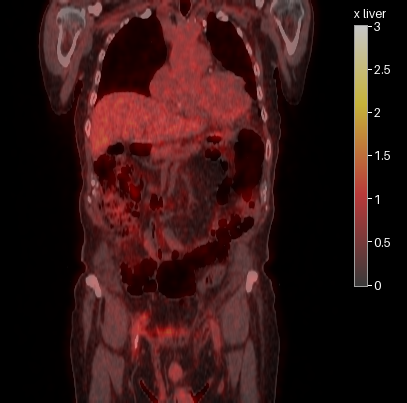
18F-FDG PET/CT, coronal reformat; PET fused with CT.
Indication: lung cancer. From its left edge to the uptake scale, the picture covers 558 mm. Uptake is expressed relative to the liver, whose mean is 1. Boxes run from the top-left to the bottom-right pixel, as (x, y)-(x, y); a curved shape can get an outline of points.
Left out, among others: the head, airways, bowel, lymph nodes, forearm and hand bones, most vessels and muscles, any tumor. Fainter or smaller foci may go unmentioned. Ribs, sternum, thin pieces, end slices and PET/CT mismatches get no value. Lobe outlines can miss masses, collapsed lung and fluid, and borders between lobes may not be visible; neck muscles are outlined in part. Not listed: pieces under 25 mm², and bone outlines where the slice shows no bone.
The plane lies in the front part of the trunk.
Structures:
Liver: (89, 94)-(205, 158); here 1.0 times the whole liver's mean
Right middle lobe: (98, 62)-(158, 93); mean uptake 0.3 times the liver's
Left upper lobe: (207, 12)-(256, 96); mean uptake 0.2 times the liver's
Right upper lobe: (103, 16)-(165, 65); mean uptake 0.2 times the liver's
Pancreas: (150, 144)-(172, 158) and (183, 144)-(200, 155); mean uptake 0.7 times the liver's
Stomach: (202, 131)-(228, 146); mean uptake 0.7 times the liver's
Myocardium: outline (211, 72) (228, 72) (229, 75) (234, 75) (235, 78) (239, 78) (245, 93) (248, 94) (250, 100) (249, 111) (245, 118) (242, 121) (238, 121) (237, 124) (220, 124) (219, 121) (213, 121) (209, 115) (204, 115) (202, 109) (194, 102) (194, 97) (192, 96) (194, 91) (195, 94) (201, 94) (204, 97) (206, 105) (221, 119) (233, 119) (234, 116) (239, 116) (240, 112) (243, 111) (245, 100) (238, 90) (237, 84) (230, 80) (229, 77) (217, 77) (216, 80) (207, 83) (206, 86) (202, 83) (204, 75) (210, 75); mean uptake 0.8 times the liver's
Right atrium: (150, 66)-(181, 108); mean uptake 0.8 times the liver's
Left ventricle: (194, 78)-(244, 118); mean uptake 0.8 times the liver's
Right ventricle: (174, 91)-(203, 118); mean uptake 0.7 times the liver's
Aorta: (169, 22)-(199, 86); mean uptake 0.8 times the liver's
Left external iliac or femoral artery: (210, 322)-(219, 349)
Right external iliac or femoral artery: (131, 322)-(138, 349)
Portal and splenic vein: (166, 153)-(189, 158)
Pulmonary artery: (192, 47)-(209, 68); mean uptake 0.7 times the liver's
Left iliopsoas: (222, 284)-(248, 343); mean uptake 0.3 times the liver's
Right iliopsoas: (103, 294)-(128, 349); mean uptake 0.5 times the liver's
Left ilium: (246, 272)-(256, 290)
Right ilium: (87, 275)-(100, 296)
Left humerus: (270, 0)-(303, 55); mean uptake 0.2 times the liver's
Right humerus: (56, 6)-(85, 68); mean uptake 0.3 times the liver's
Left scapula: (256, 0)-(263, 5)
Right scapula: (81, 3)-(101, 15) and (59, 0)-(71, 5)
Right ribs: (140, 9)-(149, 18) and (121, 19)-(127, 27) and (106, 34)-(113, 43) and (99, 50)-(104, 61) and (95, 72)-(99, 83) and (90, 94)-(95, 105) and (86, 119)-(89, 136)
Left ribs: (217, 12)-(226, 21) and (237, 28)-(242, 36) and (246, 44)-(250, 55) and (254, 66)-(259, 74) and (257, 87)-(261, 99) and (262, 109)-(266, 121) and (265, 141)-(270, 158)